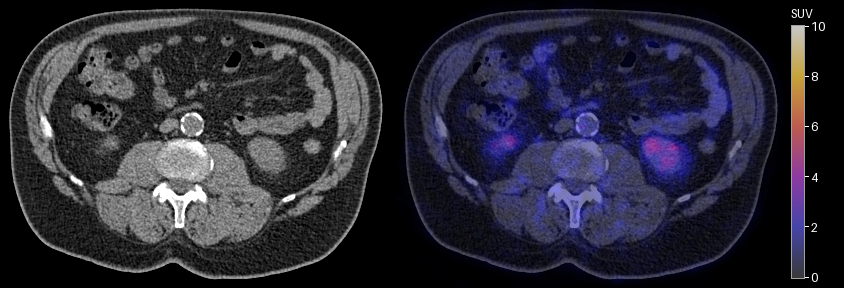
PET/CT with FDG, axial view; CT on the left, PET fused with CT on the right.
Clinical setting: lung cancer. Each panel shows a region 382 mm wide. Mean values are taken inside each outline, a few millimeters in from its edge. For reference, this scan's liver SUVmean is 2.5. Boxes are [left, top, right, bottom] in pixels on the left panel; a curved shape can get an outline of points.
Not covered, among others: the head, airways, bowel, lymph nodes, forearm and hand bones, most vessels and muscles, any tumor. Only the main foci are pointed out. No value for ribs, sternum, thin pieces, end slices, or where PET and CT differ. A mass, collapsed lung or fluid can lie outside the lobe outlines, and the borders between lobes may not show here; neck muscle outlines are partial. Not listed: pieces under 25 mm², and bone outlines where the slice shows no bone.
The slice passes through the abdomen.
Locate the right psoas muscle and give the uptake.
At [119, 141, 158, 180]; mean SUV 0.7.
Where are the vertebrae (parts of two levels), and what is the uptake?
At [173, 141, 206, 155] and [153, 182, 166, 195] and [196, 184, 206, 201] and [161, 189, 198, 226]; mean SUV 1.5.
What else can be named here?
Right paraspinal muscles: [101, 192, 170, 238]; mean SUV 0.8
Aorta: [181, 113, 203, 135]; mean SUV 1.7, below the liver
IVC: [159, 118, 178, 132]
Left kidney: [248, 138, 284, 172]; mean SUV 3.2, above the liver
Left psoas muscle: [210, 144, 246, 183]; mean SUV 0.9
Right ribs: [42, 118, 50, 134] and [71, 176, 81, 184]
Right kidney: [102, 136, 116, 149]
Left paraspinal muscles: [188, 195, 261, 243]; mean SUV 0.8
Left ribs: [335, 141, 346, 157] and [284, 195, 295, 200]
On PET there is increased uptake at [255, 143, 260, 148], in or next to the left kidney (SUV up to 4.2 here).